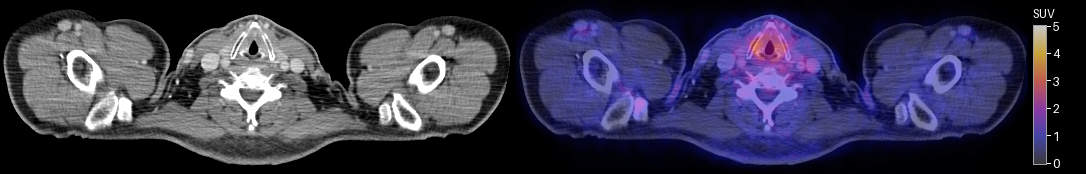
18F-FDG PET/CT, axial view; CT on the left, PET fused with CT on the right.
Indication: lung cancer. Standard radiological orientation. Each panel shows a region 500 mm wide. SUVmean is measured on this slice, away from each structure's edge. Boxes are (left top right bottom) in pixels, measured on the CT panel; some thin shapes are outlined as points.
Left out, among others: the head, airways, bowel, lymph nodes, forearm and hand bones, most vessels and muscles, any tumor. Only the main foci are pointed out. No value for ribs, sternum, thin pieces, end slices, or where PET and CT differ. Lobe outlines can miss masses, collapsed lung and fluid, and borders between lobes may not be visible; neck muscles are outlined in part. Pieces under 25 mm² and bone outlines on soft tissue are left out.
The slice passes through the middle of the neck.
On this slice:
- Left thyroid lobe: (276 50 286 62)
- Right thyroid lobe: (222 47 229 57)
- Left deep back muscles (part): (260 104 288 131); SUVmean about 0.9
- Right deep back muscles (part): (211 104 240 128); SUVmean about 0.8
- Left clavicle: (379 105 391 121)
- Right clavicle: (117 98 131 119)
- Left humerus: (408 55 445 94); SUVmean about 0.8
- Right humerus: (67 50 103 95); SUVmean about 0.8
- Left scapula: (392 93 420 130); SUVmean about 0.6
- Right scapula: (86 91 118 129); SUVmean about 0.6
- Cervical vertebra: outline 231,72 237,76 248,72 268,78 271,75 267,81 269,86 283,86 279,89 279,97 266,100 257,107 253,128 249,128 252,119 247,122 247,110 240,102 234,97 221,95 224,86 220,81 229,86 237,81; SUVmean about 1.2